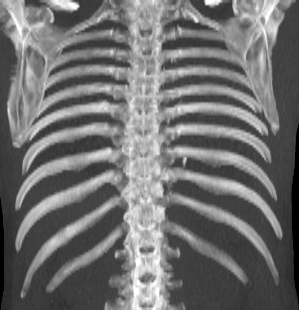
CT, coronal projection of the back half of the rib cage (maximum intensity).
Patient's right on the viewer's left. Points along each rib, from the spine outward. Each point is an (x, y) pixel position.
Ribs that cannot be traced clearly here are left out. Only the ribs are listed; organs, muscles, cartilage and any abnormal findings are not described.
Right 1st rib: (116, 8) (95, 13)
Left 1st rib: (194, 10)
Right 2nd rib: (116, 18) (75, 30)
Left 2nd rib: (216, 25)
Right 3rd rib: (116, 36) (96, 34) (75, 39)
Left 3rd rib: (175, 33) (196, 33) (216, 35)
Right 4th rib: (117, 54) (96, 51) (75, 54)
Left 4th rib: (175, 55) (196, 51) (217, 52)
Right 5th rib: (116, 72) (96, 68) (75, 71)
Left 5th rib: (175, 73) (196, 69) (216, 71)
Right 6th rib: (115, 90) (94, 88) (73, 91)
Left 6th rib: (173, 93) (194, 89) (215, 89)
Right 7th rib: (114, 109) (93, 108) (72, 112)
Left 7th rib: (172, 112) (193, 107) (214, 108)
Right 8th rib: (113, 130) (92, 128) (71, 134)
Left 8th rib: (171, 131) (192, 128) (213, 130)
Right 9th rib: (113, 155) (92, 157) (72, 162)
Left 9th rib: (171, 152) (192, 153) (213, 157)
Right 10th rib: (114, 177) (93, 183) (73, 193)
Left 10th rib: (172, 174) (193, 176) (214, 184)
Right 11th rib: (115, 200) (94, 215) (74, 228)
Left 11th rib: (173, 196) (194, 203) (215, 213)
Right 12th rib: (116, 234) (96, 252) (75, 263)
Left 12th rib: (174, 228) (195, 242) (216, 253)